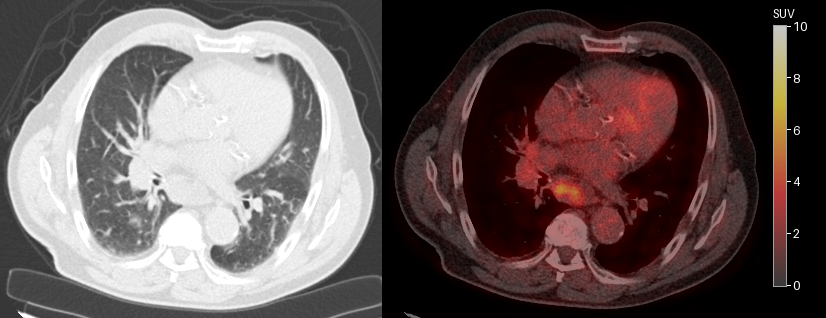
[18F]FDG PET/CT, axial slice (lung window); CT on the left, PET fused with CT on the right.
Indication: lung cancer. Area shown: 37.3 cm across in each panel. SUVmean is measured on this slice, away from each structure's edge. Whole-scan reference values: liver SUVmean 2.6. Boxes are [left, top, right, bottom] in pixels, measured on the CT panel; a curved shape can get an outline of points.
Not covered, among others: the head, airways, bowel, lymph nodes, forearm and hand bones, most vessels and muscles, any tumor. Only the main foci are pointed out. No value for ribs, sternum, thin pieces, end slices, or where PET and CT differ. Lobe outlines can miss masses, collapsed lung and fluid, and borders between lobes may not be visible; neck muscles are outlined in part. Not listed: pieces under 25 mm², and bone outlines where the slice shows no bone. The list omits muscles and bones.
The slice passes through the chest.
[{"structure": "left lower lobe", "location": "[211, 175, 310, 273]", "uptake": "SUVmean 0.8, well below the liver"}, {"structure": "right lower lobe", "location": "[77, 162, 180, 256]", "uptake": "SUVmean 0.8, well below the liver"}, {"structure": "right middle lobe", "location": "[77, 45, 193, 173]", "uptake": "SUVmean 0.6, well below the liver"}, {"structure": "left upper lobe", "location": "[235, 54, 321, 187]", "uptake": "SUVmean 0.7, well below the liver"}, {"structure": "myocardium", "location": "[226, 80, 293, 156]", "uptake": "SUVmean 2.5, similar to the liver"}, {"structure": "left atrium", "location": "[178, 140, 239, 181]", "uptake": "SUVmean 2.2, below the liver"}, {"structure": "right atrium", "location": "[152, 85, 188, 136]", "uptake": "SUVmean 2.0, below the liver"}, {"structure": "left ventricle", "location": "[246, 91, 280, 139]", "uptake": "SUVmean 2.6, similar to the liver"}, {"structure": "right ventricle", "location": "[188, 65, 264, 110]", "uptake": "SUVmean 1.8, below the liver"}, {"structure": "aorta", "location": "[206, 208, 237, 244] and [181, 106, 214, 138]", "uptake": "SUVmean 2.1, below the liver"}]
There is a focus of increased uptake in the chest, near the midline, next to the right lower lobe (peak SUV 5.9 in this picture), at [168, 181, 196, 203].